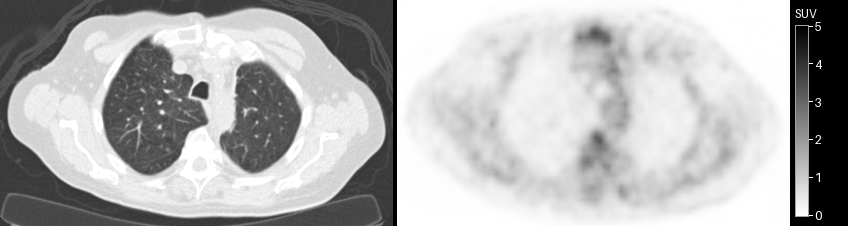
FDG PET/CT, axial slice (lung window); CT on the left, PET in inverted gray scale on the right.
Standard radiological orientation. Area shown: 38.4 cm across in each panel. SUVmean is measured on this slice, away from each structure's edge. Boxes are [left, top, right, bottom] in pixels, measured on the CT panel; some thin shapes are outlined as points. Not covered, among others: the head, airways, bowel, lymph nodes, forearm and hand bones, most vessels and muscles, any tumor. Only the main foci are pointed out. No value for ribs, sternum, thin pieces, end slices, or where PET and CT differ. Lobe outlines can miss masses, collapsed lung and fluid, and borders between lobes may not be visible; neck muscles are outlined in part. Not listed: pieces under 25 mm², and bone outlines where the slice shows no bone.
Chest.
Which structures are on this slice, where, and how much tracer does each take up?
Outlined structures:
- Right lower lobe: [131, 149, 181, 174]
- Left upper lobe: [220, 61, 301, 172]; SUVmean about 0.4
- Right upper lobe: [102, 38, 207, 165]; SUVmean about 0.3
- Aorta: [217, 101, 232, 122]
- Left deep back muscles: [205, 176, 233, 197]; SUVmean about 1.3
- Right deep back muscles: [167, 178, 195, 199]; SUVmean about 1.2
- Left clavicle: [219, 46, 229, 56]
- Left scapula: outline 323,133 335,133 337,137 323,142 318,158 300,173 298,185 285,186 277,190 279,181 294,175 317,155
- Right scapula: outline 62,120 75,122 79,144 99,167 115,173 115,182 91,174 92,165 89,159 76,145 73,130 67,126 60,126
- Vertebrae (parts of two levels): [187, 129, 213, 150] and [180, 150, 219, 195]; SUVmean about 2.1
- Right ribs: [103, 58, 121, 86] and [94, 110, 102, 132] and [108, 155, 126, 172] and [151, 181, 162, 187]
- Left ribs: [249, 48, 262, 60] and [287, 76, 301, 97] and [302, 107, 309, 126] and [287, 140, 303, 162] and [214, 151, 220, 159] and [235, 178, 269, 186]
Focal uptake in the chest, near the midline, at [194, 29, 208, 39]: peak SUV 3.3 in this picture.